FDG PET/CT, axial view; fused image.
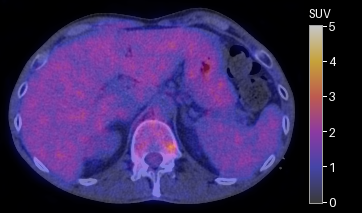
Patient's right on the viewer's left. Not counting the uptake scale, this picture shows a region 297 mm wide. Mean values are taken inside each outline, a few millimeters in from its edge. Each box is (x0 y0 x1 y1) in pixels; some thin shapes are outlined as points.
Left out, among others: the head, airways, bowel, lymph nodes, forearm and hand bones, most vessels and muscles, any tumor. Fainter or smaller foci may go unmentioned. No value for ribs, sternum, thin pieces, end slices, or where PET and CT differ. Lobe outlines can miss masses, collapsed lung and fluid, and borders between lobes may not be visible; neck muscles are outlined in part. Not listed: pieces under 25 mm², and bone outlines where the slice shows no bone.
Abdomen.
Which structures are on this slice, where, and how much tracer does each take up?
| Structure | Location | Uptake |
|---|---|---|
| left adrenal | (180 104 189 123) | - |
| right adrenal | (114 117 129 122) | - |
| right kidney | (86 130 121 157) | - |
| liver | (23 27 216 177) | mean SUV 1.7 |
| spleen | (196 104 281 174) | mean SUV 1.5, similar to the liver |
| stomach with its contents | (185 40 236 109) | mean SUV 1.8, similar to the liver |
| aorta | (153 95 175 117) | mean SUV 1.1, below the liver |
| IVC | (117 98 139 117) | mean SUV 1.3, below the liver |
| portal or splenic vein | (108 81 121 91) | - |
| left paraspinal muscles | (163 170 218 202) | mean SUV 0.6 |
| right paraspinal muscles | (96 174 149 197) | mean SUV 0.7 |
| vertebrae (parts of two levels) | (131 120 180 181) and (154 169 170 196) and (143 172 153 178) | mean SUV 1.9 |
| right ribs | (19 81 27 97) and (14 114 21 129) and (34 157 47 171) and (79 178 95 183) | - |
| left ribs | (277 84 287 99) and (283 115 289 133) and (260 155 275 169) and (216 178 235 183) | - |